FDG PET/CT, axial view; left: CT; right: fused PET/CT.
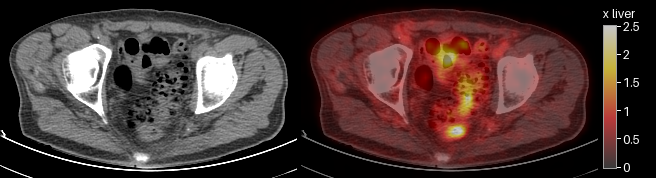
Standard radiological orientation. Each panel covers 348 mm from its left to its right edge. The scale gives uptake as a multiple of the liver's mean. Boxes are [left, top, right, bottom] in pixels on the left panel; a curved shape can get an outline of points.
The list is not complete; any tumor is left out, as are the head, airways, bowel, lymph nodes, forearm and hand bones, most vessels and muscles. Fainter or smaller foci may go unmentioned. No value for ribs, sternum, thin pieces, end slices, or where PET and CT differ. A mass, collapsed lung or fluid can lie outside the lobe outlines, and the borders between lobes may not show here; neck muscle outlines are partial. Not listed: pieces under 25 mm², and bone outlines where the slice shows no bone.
Pelvic level.
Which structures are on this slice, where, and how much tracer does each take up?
Left external iliac or femoral artery: [199, 42, 208, 50]. The right external iliac or femoral artery is at [92, 30, 100, 37]. Left external iliac or femoral vein at [191, 47, 202, 61]. Right external iliac or femoral vein: [99, 36, 109, 45]. Left gluteus maximus, [168, 108, 268, 155], mean uptake 0.3 times the liver's. The right gluteus maximus is at outline 33,95 57,102 79,121 107,133 119,144 120,150 111,152 100,149 45,129 33,109, mean uptake 0.3 times the liver's. Left gluteus medius [239, 58, 279, 110]: mean uptake 0.3 times the liver's. The right gluteus medius is at [16, 45, 42, 88], mean uptake 0.4 times the liver's. Left gluteus minimus, [227, 55, 257, 104], mean uptake 0.3 times the liver's. The right gluteus minimus is at [38, 58, 59, 87]. Left iliopsoas, [206, 36, 249, 56], mean uptake 0.3 times the liver's. The right iliopsoas is at [64, 27, 91, 44], mean uptake 0.5 times the liver's. The left ilium and acetabulum are at [196, 55, 236, 113], mean uptake 0.3 times the liver's. Right hip bone around the acetabulum [69, 45, 110, 118]: mean uptake 0.4 times the liver's. The coccyx or lowest sacrum is at [135, 153, 147, 160]. The right femur is at [62, 50, 98, 87], mean uptake 0.3 times the liver's.
There is also increased uptake at [150, 127, 161, 134] and [164, 95, 169, 104] (highest among them: peak above 2.5 times the liver's mean, the top of the scale), outside the named organs.